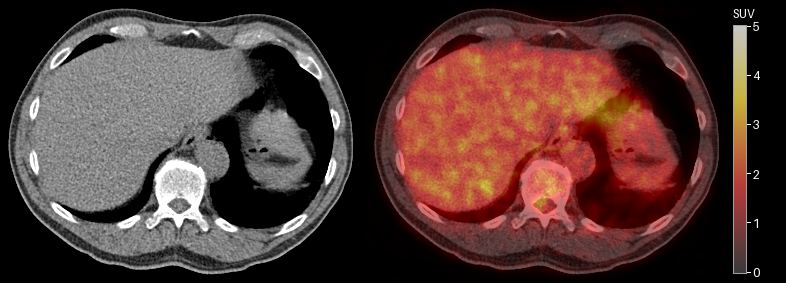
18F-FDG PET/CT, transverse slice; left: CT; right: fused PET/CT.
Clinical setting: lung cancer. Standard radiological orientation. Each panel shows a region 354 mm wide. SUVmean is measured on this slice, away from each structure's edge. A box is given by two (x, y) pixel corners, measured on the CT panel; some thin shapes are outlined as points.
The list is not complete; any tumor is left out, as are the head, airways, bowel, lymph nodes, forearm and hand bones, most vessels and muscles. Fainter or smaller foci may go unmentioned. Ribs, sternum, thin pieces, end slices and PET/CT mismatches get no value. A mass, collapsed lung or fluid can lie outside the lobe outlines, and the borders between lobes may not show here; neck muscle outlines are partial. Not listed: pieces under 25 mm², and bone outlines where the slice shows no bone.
Lower chest and upper abdomen.
The liver is at (34, 42)-(247, 211) and (263, 113)-(303, 155), SUVmean 2.1. Left lower lobe, outline (282, 90) (312, 93) (316, 104) (319, 98) (326, 101) (332, 124) (332, 146) (325, 171) (319, 175) (323, 161) (320, 147) (313, 132) (288, 111) and (214, 122)-(236, 152) and (254, 95)-(261, 104), SUVmean 0.1. Right lower lobe: outline (162, 155) (152, 173) (149, 195) (138, 211) (115, 221) (86, 220) (76, 214) (104, 215) (132, 204) (145, 188) (154, 162). The right middle lobe is at (79, 36)-(101, 47). Left upper lobe (257, 45)-(323, 97): SUVmean 0.1. The spleen is at (248, 158)-(307, 188). Stomach (243, 121)-(278, 161): SUVmean 1.6. The aorta is at (194, 139)-(229, 177), SUVmean 1.7. Inferior vena cava (153, 132)-(176, 151): SUVmean 2.1. Left deep back muscles, (183, 224)-(253, 257), SUVmean 0.6. Right deep back muscles (102, 222)-(173, 251): SUVmean 0.6. The vertebra is at (147, 162)-(207, 229), SUVmean 2.0. Right ribs: (51, 47)-(70, 68) and (30, 96)-(38, 117) and (30, 150)-(38, 172) and (51, 202)-(75, 221) and (117, 216)-(139, 228). Left ribs: (304, 59)-(319, 77) and (331, 109)-(338, 128) and (325, 158)-(335, 183) and (277, 213)-(306, 234) and (216, 219)-(238, 231).